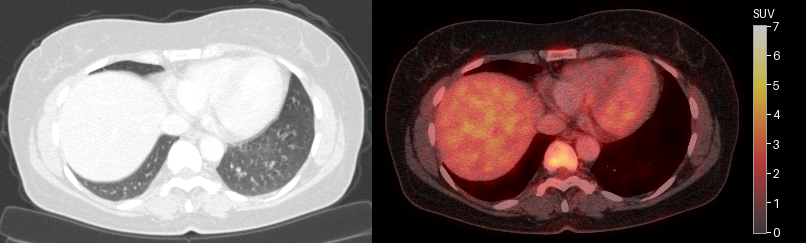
PET/CT with FDG, transverse slice (lung window); left: CT; right: fused PET/CT.
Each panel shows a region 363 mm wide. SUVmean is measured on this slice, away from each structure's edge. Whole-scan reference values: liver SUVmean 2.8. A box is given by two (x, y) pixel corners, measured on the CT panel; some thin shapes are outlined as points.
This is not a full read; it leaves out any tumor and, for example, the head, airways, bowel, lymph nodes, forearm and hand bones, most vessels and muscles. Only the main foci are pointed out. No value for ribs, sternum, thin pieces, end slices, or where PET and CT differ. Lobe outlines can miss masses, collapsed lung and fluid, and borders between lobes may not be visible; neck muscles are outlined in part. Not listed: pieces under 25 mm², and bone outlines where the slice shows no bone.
The slice passes through the chest.
[{"structure": "liver", "location": "(128, 80)-(136, 85)"}, {"structure": "left lower lobe", "location": "(217, 115)-(314, 195)", "uptake": "SUVmean 0.6, well below the liver"}, {"structure": "right lower lobe", "location": "outline (161, 134) (179, 138) (169, 148) (153, 181) (134, 198) (120, 201) (101, 198) (84, 187) (75, 176) (76, 172) (95, 182) (122, 179) (143, 162)", "uptake": "SUVmean 0.8, well below the liver"}, {"structure": "right middle lobe", "location": "(92, 60)-(163, 78)"}, {"structure": "left upper lobe", "location": "(278, 72)-(314, 119)", "uptake": "SUVmean 0.5, well below the liver"}, {"structure": "myocardium", "location": "outline (255, 55) (266, 55) (279, 65) (283, 77) (282, 98) (271, 118) (259, 130) (249, 134) (230, 133) (214, 118) (210, 100) (230, 72)", "uptake": "SUVmean 1.9, below the liver"}, {"structure": "right atrium", "location": "(172, 92)-(200, 113)"}, {"structure": "left ventricle", "location": "(221, 62)-(276, 124)", "uptake": "SUVmean 2.3, below the liver"}, {"structure": "right ventricle", "location": "(177, 55)-(249, 105)", "uptake": "SUVmean 1.6, below the liver"}, {"structure": "aorta", "location": "(200, 135)-(223, 161)", "uptake": "SUVmean 2.2, below the liver"}, {"structure": "inferior vena cava", "location": "(161, 114)-(189, 134)", "uptake": "SUVmean 2.1, below the liver"}, {"structure": "left deep back muscles", "location": "(194, 191)-(231, 213)", "uptake": "SUVmean 0.7"}, {"structure": "right deep back muscles", "location": "(146, 191)-(183, 215)", "uptake": "SUVmean 0.7"}, {"structure": "sternum", "location": "(171, 49)-(199, 59)"}, {"structure": "vertebrae (parts of two levels)", "location": "(169, 145)-(200, 170) and (160, 177)-(217, 196) and (186, 200)-(191, 210)"}, {"structure": "right ribs", "location": "(86, 60)-(105, 71) and (57, 88)-(68, 105) and (53, 125)-(59, 144) and (64, 168)-(80, 190) and (120, 200)-(142, 208)"}, {"structure": "left ribs", "location": "(280, 60)-(300, 76) and (314, 99)-(320, 118) and (312, 134)-(319, 156) and (264, 179)-(297, 201) and (226, 191)-(243, 199)"}]